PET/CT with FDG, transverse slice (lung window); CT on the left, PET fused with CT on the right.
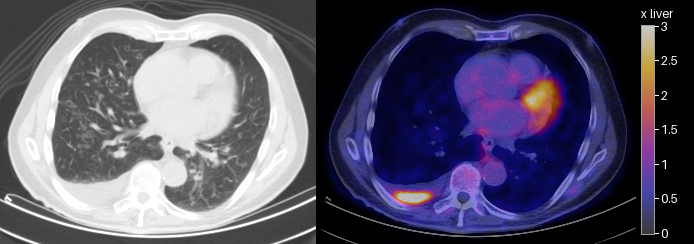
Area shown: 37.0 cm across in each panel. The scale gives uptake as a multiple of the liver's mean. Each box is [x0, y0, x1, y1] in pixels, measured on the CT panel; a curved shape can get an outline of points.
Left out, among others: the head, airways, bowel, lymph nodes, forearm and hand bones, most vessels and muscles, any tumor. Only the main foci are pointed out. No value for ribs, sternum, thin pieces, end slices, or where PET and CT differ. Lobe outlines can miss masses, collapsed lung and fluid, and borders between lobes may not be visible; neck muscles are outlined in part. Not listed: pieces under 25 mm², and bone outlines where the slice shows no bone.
The slice passes through the chest.
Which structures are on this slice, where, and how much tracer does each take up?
Anatomy and uptake:
- Lower lobe of the left lung: [165, 136, 260, 211]; about 0.5 x liver
- Lower lobe of the right lung: [52, 86, 161, 184]; about 0.4 x liver
- Middle lobe of the right lung: [61, 32, 163, 111]; about 0.2 x liver
- Upper lobe of the left lung: [190, 35, 269, 143]; about 0.2 x liver
- Heart muscle: [205, 84, 232, 126]; up to 3.0 x liver
- Left atrium: [150, 100, 204, 134]; about 0.8 x liver
- Right atrium: [134, 60, 158, 104]; about 0.8 x liver
- Right ventricle: [189, 54, 218, 83]; about 0.8 x liver
- Aorta: [154, 58, 187, 95] and [162, 160, 186, 186]; about 0.8 x liver
- Left paraspinal muscles: [145, 210, 175, 224]; about 0.5 x liver
- Right paraspinal muscles: [105, 208, 137, 222]
- Left scapula: [257, 149, 285, 180]
- Right scapula: [26, 138, 39, 159]
- Sternum: [153, 29, 188, 39]
- Vertebrae (parts of two levels): [114, 164, 163, 214] and [138, 210, 143, 225]
- Right ribs: [68, 42, 85, 62] and [52, 80, 60, 100] and [47, 113, 53, 130] and [45, 140, 52, 164] and outline 55,183 75,200 86,205 87,209 76,208 69,204 56,189
- Left ribs: [253, 52, 269, 78] and [269, 109, 275, 130] and [257, 142, 267, 162] and [227, 174, 252, 207] and outline 159,191 172,205 194,214 196,217 186,218 171,213 159,200 157,196
There is a focus of increased uptake in the chest, right of the midline, next to a right rib (peak above the display maximum of 3 x liver), at [72, 190, 113, 204].